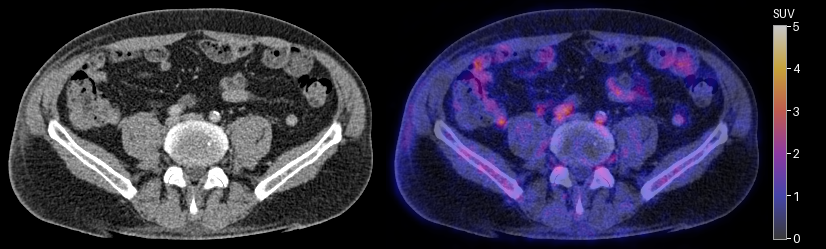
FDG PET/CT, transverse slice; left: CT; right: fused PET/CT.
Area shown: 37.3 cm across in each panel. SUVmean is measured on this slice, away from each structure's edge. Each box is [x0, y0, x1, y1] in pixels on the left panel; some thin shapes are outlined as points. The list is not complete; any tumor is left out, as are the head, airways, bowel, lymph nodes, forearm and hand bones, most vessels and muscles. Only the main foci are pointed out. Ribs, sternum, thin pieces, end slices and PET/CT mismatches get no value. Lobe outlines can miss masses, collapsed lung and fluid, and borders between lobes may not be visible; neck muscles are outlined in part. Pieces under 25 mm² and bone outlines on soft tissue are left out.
Lower abdomen, at the iliac crests.
Structures:
- Left common iliac artery: [210, 111, 220, 121]
- Right common iliac artery: [168, 105, 181, 116]
- Left common iliac vein: [184, 114, 201, 119]
- Right common iliac vein: [165, 117, 177, 127]
- Left deep back muscles: [202, 188, 250, 227]; SUVmean about 0.8
- Right deep back muscles: [138, 183, 187, 225]; SUVmean about 0.8
- Left gluteus medius: outline 330,149 334,153 314,179 298,187 282,190 288,180 307,166 314,165; SUVmean about 0.6
- Right gluteus medius: outline 53,145 60,145 101,175 112,186 112,193 68,170 57,158; SUVmean about 0.8
- Left psoas: [230, 117, 269, 164]; SUVmean about 0.9
- Left iliopsoas: [271, 159, 281, 167]
- Right psoas: [124, 114, 161, 164]; SUVmean about 1.0
- Right iliacus: outline 74,137 89,140 112,152 123,162 124,171 114,168 82,147; SUVmean about 0.8
- Left ilium: outline 335,122 341,126 340,141 331,144 315,161 296,171 261,201 256,198 254,189 262,180 309,151; SUVmean about 1.2
- Right ilium: outline 51,119 60,123 77,145 126,177 135,189 135,195 125,198 100,173 51,138 48,133; SUVmean about 1.4
- Vertebrae (parts of two levels): [205, 125, 226, 142] and [165, 126, 180, 151] and [164, 166, 181, 182] and [208, 168, 227, 185] and [170, 172, 184, 185] and [205, 174, 221, 188] and [190, 200, 195, 211]